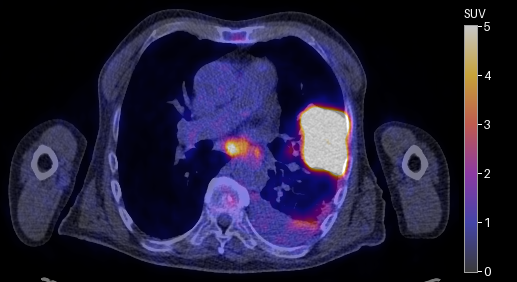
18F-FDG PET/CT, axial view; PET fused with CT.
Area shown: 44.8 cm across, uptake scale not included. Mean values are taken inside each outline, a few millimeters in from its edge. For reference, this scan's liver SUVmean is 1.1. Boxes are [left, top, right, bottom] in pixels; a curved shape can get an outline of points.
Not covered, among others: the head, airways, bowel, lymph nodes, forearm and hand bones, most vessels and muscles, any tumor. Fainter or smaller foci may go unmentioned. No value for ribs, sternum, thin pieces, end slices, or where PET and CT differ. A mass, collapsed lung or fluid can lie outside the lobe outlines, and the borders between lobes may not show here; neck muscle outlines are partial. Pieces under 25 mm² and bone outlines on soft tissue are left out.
Chest.
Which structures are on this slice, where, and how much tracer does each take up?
On this slice:
Left lower lobe: [253, 153, 334, 244]; SUVmean 1.0, similar to the liver
Right lower lobe: [120, 147, 228, 238]; SUVmean 0.3, well below the liver
Right middle lobe: [131, 145, 158, 164]
Left upper lobe: [253, 36, 342, 136] and [269, 139, 288, 155]; SUVmean 0.3, well below the liver
Right upper lobe: [117, 31, 235, 169]; SUVmean 0.2, well below the liver
Aorta: [194, 61, 235, 101] and [234, 155, 267, 189]; SUVmean 1.0, similar to the liver
Pulmonary artery: outline 254,61 268,62 275,68 275,80 256,106 221,134 213,137 189,134 193,122 215,112 234,97 243,70; SUVmean 0.9, below the liver
Left deep back muscles: [228, 241, 258, 258]; SUVmean 0.7
Right deep back muscles: [189, 238, 216, 254]; SUVmean 0.6
Left humerus: [402, 145, 427, 179]; SUVmean 0.2
Right humerus: [31, 145, 57, 179]; SUVmean 0.2
Sternum: [215, 28, 252, 42]
Vertebrae (parts of two levels): [209, 178, 236, 183] and outline 242,188 247,193 247,200 242,199 238,224 253,242 252,248 236,235 226,234 233,221 233,216 227,211 219,212 215,218 221,232 209,232 194,244 194,239 211,223 209,205 216,209 225,209 225,204 236,207 243,195 240,194 and [216, 235, 230, 246]
Right ribs: [113, 109, 119, 139] and [109, 153, 117, 172] and [112, 181, 121, 201] and [120, 207, 131, 229] and outline 204,207 209,218 193,237 174,241 172,248 165,250 151,250 143,245 143,241 168,241 184,235 199,221
Left ribs: [316, 47, 325, 58] and [345, 102, 352, 141] and [343, 158, 351, 178] and [334, 187, 345, 206] and outline 243,211 253,229 266,242 287,248 307,246 305,252 300,256 285,257 266,250 250,237 242,225 240,216 and [320, 212, 336, 236]
An area of increased uptake lies in the chest, left of the midline, next to the left upper lobe and the left lower lobe, covering [298, 104, 349, 179]; peak above SUV 5, the top of the scale. Focal uptake in the chest, near the midline, next to the aorta and the right lower lobe, at [224, 138, 251, 157]: peak above SUV 5, the top of the scale. A focus of increased uptake lies in the chest, left of the midline, at [295, 220, 315, 225]; peak SUV 2.9 in this picture.